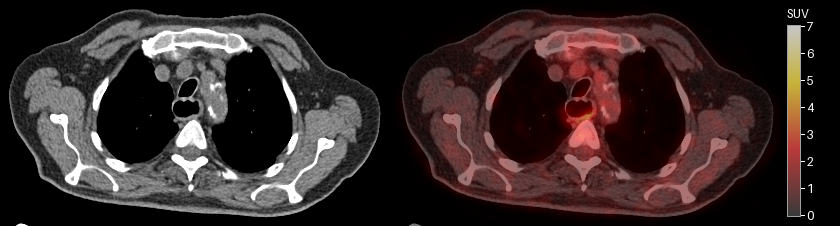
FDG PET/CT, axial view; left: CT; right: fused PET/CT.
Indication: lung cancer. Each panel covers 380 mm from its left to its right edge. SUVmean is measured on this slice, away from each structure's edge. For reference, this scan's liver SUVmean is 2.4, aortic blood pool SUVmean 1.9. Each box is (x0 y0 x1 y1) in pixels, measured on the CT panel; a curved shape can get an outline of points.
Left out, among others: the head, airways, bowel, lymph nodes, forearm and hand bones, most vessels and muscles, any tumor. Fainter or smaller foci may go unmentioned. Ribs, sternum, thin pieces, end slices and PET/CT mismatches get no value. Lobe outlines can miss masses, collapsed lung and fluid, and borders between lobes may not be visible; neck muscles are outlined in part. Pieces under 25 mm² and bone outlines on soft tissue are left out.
The slice passes through the chest.
Left upper lobe, (212 49 290 171), SUVmean 0.3, well below the liver. Right upper lobe, (98 54 177 162), SUVmean 0.4, well below the liver. The aorta is at (206 87 226 117). The left deep back muscles are at (195 167 223 190), SUVmean 0.8. The right deep back muscles are at (154 164 185 186), SUVmean 0.8. Left scapula: outline 321,138 332,140 333,144 323,149 316,162 296,180 294,187 300,200 291,201 284,189 275,186 266,187 252,197 253,192 263,184 290,183 314,161. Right scapula: outline 53,114 63,114 66,116 67,137 69,142 76,149 81,162 85,165 95,166 108,173 116,184 115,189 111,180 97,168 83,169 80,172 76,183 70,183 67,181 66,176 75,168 77,164 77,154 65,141 63,127 60,124 52,121 51,115. Sternum at (171 28 227 48). Vertebra (177 121 205 148) and outline 174,155 179,155 186,161 196,161 203,157 206,158 206,162 198,166 189,179 183,167 172,159: SUVmean 2.3. Right ribs: (143 38 157 57) and (94 80 106 109) and (92 132 102 149) and (107 158 128 171). Left ribs at (240 40 251 51) and (283 80 296 111) and (287 134 296 154) and (266 163 282 176) and (224 170 236 178).